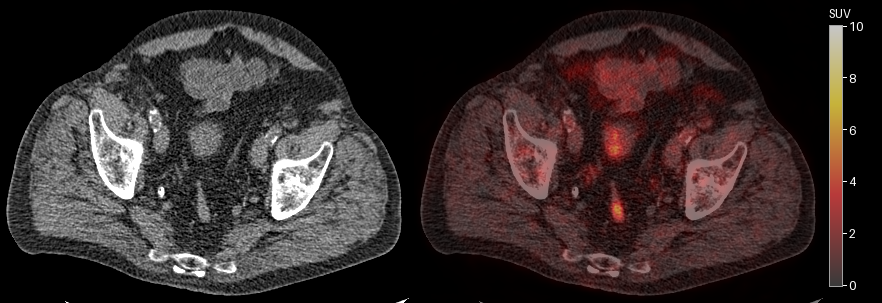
PET/CT with FDG, axial view; left: CT; right: fused PET/CT.
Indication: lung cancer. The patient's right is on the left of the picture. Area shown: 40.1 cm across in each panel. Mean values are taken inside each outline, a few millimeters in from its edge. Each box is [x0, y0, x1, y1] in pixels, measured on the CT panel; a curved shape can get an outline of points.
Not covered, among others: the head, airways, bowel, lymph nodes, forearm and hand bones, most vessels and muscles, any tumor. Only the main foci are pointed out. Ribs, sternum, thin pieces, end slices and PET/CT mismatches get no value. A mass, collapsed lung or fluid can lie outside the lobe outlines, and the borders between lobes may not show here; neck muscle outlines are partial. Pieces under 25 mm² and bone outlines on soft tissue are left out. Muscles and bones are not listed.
Pelvis.
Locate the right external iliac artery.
At [148, 107, 161, 131].
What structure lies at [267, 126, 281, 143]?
Left external iliac artery.
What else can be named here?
Left external iliac vein: [251, 135, 269, 166]; SUVmean 1.6
Right iliac vein: [153, 126, 169, 151]; SUVmean 1.3
Urinary bladder: [193, 130, 207, 156]
Increased uptake in or close to the urinary bladder lies at [196, 144, 205, 153]; peak SUV 5.1 in this picture.
There is also increased uptake at [199, 204, 206, 216] (peak SUV 5.8 in this picture), outside the named organs.